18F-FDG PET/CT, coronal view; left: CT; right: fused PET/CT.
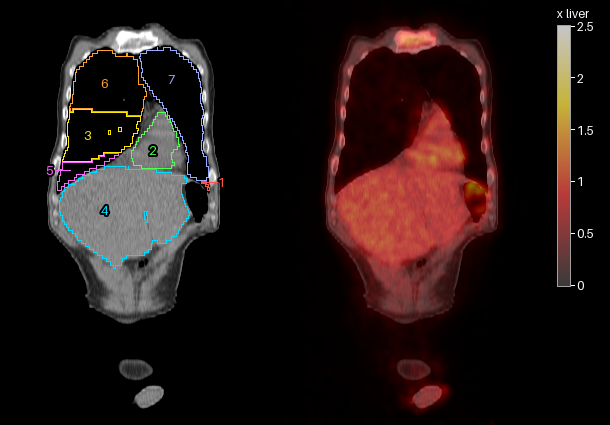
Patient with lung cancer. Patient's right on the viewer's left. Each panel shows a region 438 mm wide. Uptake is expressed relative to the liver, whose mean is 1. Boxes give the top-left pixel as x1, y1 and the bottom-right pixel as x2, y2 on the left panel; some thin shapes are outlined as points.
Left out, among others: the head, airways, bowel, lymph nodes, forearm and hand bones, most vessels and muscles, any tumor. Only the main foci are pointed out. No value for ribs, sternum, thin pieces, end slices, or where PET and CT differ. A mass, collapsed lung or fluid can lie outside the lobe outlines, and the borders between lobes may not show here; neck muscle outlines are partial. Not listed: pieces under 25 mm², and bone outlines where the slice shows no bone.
The plane lies in the front part of the trunk.
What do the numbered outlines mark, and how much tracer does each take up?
1: left lower lobe
2: right ventricle, mean uptake 1.0 times the liver's
3: right middle lobe, mean uptake 0.2 times the liver's
4: liver, mean uptake on this slice 0.9 times the whole liver's mean
5: right lower lobe, mean uptake 0.2 times the liver's
6: right upper lobe, mean uptake 0.2 times the liver's
7: left upper lobe, mean uptake 0.1 times the liver's
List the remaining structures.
Myocardium: x1=172 y1=147 x2=185 y2=165
Sternum: x1=117 y1=31 x2=157 y2=52
Right ribs: x1=84 y1=53 x2=89 y2=58 and x1=70 y1=69 x2=74 y2=74 and x1=67 y1=87 x2=70 y2=99 and x1=63 y1=106 x2=66 y2=118 and x1=62 y1=134 x2=66 y2=146 and x1=53 y1=159 x2=59 y2=171
Left ribs: x1=198 y1=66 x2=202 y2=74 and x1=202 y1=91 x2=205 y2=102 and x1=203 y1=112 x2=206 y2=124 and x1=203 y1=141 x2=208 y2=152